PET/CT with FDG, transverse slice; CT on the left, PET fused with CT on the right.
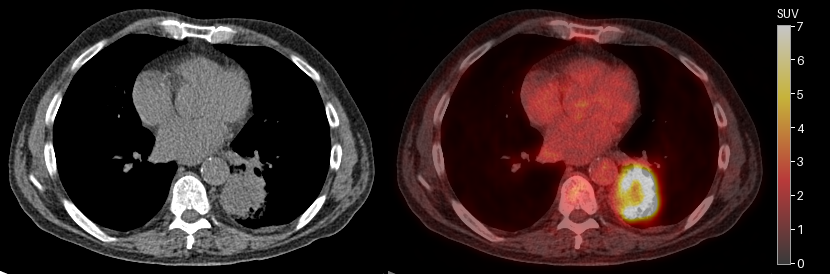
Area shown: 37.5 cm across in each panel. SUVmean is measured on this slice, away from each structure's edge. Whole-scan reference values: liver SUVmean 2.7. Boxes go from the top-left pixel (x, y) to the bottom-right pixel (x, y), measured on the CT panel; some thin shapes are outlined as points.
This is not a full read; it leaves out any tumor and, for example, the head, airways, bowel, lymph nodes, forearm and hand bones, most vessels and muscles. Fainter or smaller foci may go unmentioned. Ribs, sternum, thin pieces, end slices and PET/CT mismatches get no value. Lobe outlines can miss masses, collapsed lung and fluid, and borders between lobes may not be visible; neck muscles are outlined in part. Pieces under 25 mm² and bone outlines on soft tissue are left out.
Chest.
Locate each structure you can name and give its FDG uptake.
| Structure | Location | Uptake |
|---|---|---|
| left lower lobe | (232, 140) to (328, 228) | SUVmean 0.7, well below the liver |
| right lower lobe | (57, 131) to (176, 230) | SUVmean 0.6, well below the liver |
| right middle lobe | (54, 35) to (179, 159) | SUVmean 0.4, well below the liver |
| left upper lobe | (215, 45) to (330, 150) | SUVmean 0.4, well below the liver |
| myocardium | outline (226, 66) (247, 69) (254, 88) (247, 121) (233, 131) (226, 128) (243, 104) (243, 85) (239, 79) (234, 76) (226, 79) (210, 98) (195, 98) (195, 94) | SUVmean 1.6, below the liver |
| left atrium | (158, 119) to (225, 159) | SUVmean 2.1, below the liver |
| right atrium | (131, 75) to (173, 130) | SUVmean 2.1, below the liver |
| left ventricle | (192, 77) to (243, 128) | SUVmean 2.3, similar to the liver |
| right ventricle | (163, 55) to (225, 94) | SUVmean 1.9, below the liver |
| aorta | (201, 157) to (230, 185) | SUVmean 2.5, similar to the liver |
| left deep back muscles | (195, 231) to (242, 251) | SUVmean 0.9 |
| right deep back muscles | (141, 231) to (185, 253) | SUVmean 1.0 |
| right scapula | (31, 177) to (40, 187) | - |
| sternum | (178, 23) to (214, 40) | - |
| vertebrae (parts of two levels) | (169, 175) to (210, 233) and (188, 236) to (193, 247) | SUVmean 2.5 |
| right ribs | (72, 43) to (102, 68) and (46, 95) to (60, 124) and (44, 145) to (56, 176) and outline (66, 202) (73, 205) (107, 237) (114, 239) (103, 241) (81, 227) (67, 211) | - |
| left ribs | (294, 57) to (319, 81) and (326, 105) to (337, 127) and (331, 146) to (340, 170) and (295, 197) to (324, 230) | - |
Increased uptake in the chest, left of the midline, next to the left lower lobe covers (229, 164) to (271, 221) (peak above SUV 7, the top of the scale).